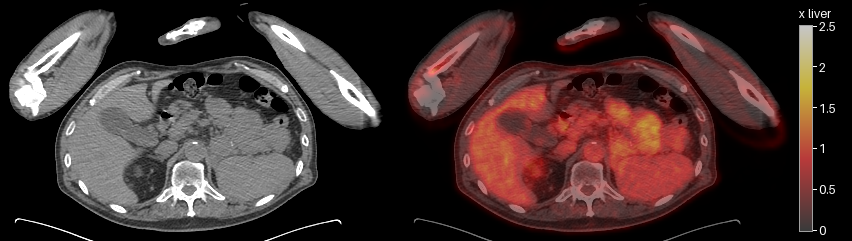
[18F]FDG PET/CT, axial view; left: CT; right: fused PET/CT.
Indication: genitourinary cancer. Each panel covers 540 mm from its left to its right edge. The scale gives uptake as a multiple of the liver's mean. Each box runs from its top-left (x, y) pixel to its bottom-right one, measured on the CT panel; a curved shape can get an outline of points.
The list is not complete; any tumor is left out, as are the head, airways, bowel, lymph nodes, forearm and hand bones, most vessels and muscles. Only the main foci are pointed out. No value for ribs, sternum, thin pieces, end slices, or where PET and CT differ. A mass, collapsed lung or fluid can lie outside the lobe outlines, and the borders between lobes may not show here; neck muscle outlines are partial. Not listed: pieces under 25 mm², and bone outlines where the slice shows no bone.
Abdomen.
The right adrenal gland is at (151, 156) to (166, 164). Gallbladder (100, 109) to (145, 142): mean uptake 0.4 times the liver's. The liver is at (70, 79) to (171, 205), here 0.9 times the whole liver's mean. The pancreas is at (205, 115) to (232, 150) and (173, 111) to (204, 125), mean uptake 1.0 times the liver's. Spleen (215, 154) to (293, 200): mean uptake 0.8 times the liver's. Stomach, (168, 99) to (194, 117), mean uptake 0.6 times the liver's. The aorta is at (184, 141) to (205, 160), mean uptake 0.8 times the liver's. The inferior vena cava is at (157, 141) to (176, 156), mean uptake 0.8 times the liver's. Portal and splenic vein (167, 124) to (185, 136): mean uptake 0.8 times the liver's. Left deep back muscles (195, 200) to (238, 217): mean uptake 0.3 times the liver's. The right deep back muscles are at (140, 203) to (186, 218), mean uptake 0.3 times the liver's. Right humerus (18, 79) to (43, 114): mean uptake 0.1 times the liver's. Vertebra (172, 161) to (206, 215): mean uptake 0.3 times the liver's. Right ribs: (67, 122) to (74, 134) and (64, 154) to (70, 166) and (79, 180) to (88, 194) and (157, 188) to (172, 201) and (110, 204) to (125, 212). Left ribs: (297, 108) to (306, 120) and (302, 135) to (307, 145) and (297, 162) to (301, 175) and (206, 185) to (224, 199) and (256, 196) to (273, 206).